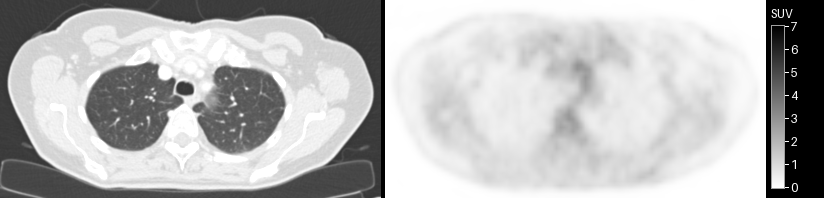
FDG PET/CT, axial slice (lung window); CT on the left, PET in inverted gray scale on the right.
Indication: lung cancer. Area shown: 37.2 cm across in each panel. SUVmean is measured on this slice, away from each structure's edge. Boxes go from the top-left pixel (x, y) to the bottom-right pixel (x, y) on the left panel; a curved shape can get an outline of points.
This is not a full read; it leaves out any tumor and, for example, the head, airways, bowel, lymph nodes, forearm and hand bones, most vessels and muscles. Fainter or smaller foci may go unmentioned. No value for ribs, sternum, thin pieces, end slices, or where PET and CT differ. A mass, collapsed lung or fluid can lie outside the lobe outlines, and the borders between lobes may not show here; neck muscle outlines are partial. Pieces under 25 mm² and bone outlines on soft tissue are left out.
The slice passes through the chest.
On this slice:
Left upper lobe: (192, 65) to (284, 153); SUVmean about 0.6
Right upper lobe: (86, 62) to (182, 150); SUVmean about 0.6
Left deep back muscles: (186, 154) to (215, 173); SUVmean about 1.2
Right deep back muscles: (148, 153) to (178, 172); SUVmean about 1.1
Left clavicle: (208, 38) to (225, 59)
Right clavicle: (153, 38) to (174, 61); SUVmean about 1.5
Left scapula: outline (320, 112) (324, 113) (323, 118) (314, 119) (307, 124) (302, 139) (282, 156) (273, 173) (251, 179) (255, 170) (276, 160) (299, 139) (309, 113)
Right scapula: outline (52, 103) (65, 107) (66, 129) (69, 136) (92, 161) (102, 166) (105, 177) (87, 168) (83, 154) (69, 141) (64, 131) (62, 113) (53, 110) (50, 107)
Sternum: (170, 31) to (212, 50)
Vertebra: (168, 105) to (198, 136) and (165, 143) to (198, 167); SUVmean about 2.3
Right ribs: (126, 48) to (148, 64) and (88, 71) to (99, 87) and (79, 108) to (85, 122) and (92, 137) to (108, 152)
Left ribs: (229, 48) to (250, 65) and (273, 73) to (284, 87) and (285, 105) to (290, 118) and (268, 133) to (279, 147) and (214, 153) to (245, 161)